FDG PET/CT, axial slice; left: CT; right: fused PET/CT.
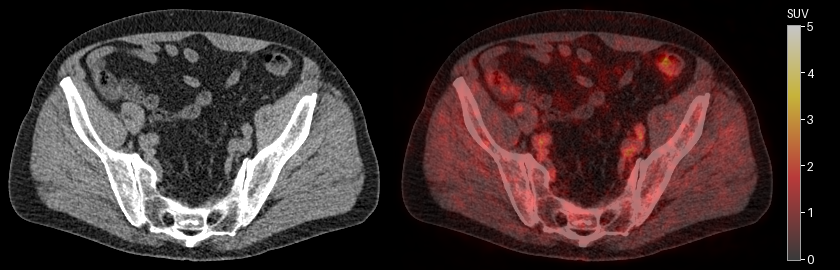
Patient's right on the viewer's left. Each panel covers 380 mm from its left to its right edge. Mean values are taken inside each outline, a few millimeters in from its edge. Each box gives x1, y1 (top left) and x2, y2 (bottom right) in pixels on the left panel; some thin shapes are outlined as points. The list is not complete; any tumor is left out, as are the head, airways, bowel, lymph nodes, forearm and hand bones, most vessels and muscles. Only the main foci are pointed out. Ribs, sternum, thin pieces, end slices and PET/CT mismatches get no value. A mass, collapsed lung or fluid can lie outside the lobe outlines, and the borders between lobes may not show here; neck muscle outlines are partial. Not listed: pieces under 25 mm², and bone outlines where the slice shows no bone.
Pelvic level.
Structures:
- Left iliac artery: x1=241 y1=123 x2=251 y2=134
- Left iliac vein: x1=237 y1=135 x2=251 y2=151
- Right iliac vein: x1=138 y1=133 x2=156 y2=146
- Right deep back muscles: x1=157 y1=234 x2=165 y2=237
- Left gluteus maximus: outline 347,183 354,184 356,194 346,208 289,223 254,242 241,240 250,226 281,201; SUVmean 0.6
- Right gluteus maximus: outline 43,186 76,190 103,201 125,218 143,240 118,236 76,214 49,205 38,194 38,189; SUVmean 0.6
- Left gluteus medius: x1=281 y1=104 x2=357 y2=193; SUVmean 0.9
- Right gluteus medius: x1=32 y1=107 x2=109 y2=194; SUVmean 0.8
- Left gluteus minimus: outline 323,100 333,101 334,106 322,140 310,156 294,166 287,166 289,158 309,136 315,110; SUVmean 0.8
- Right gluteus minimus: outline 60,93 72,128 96,155 100,166 92,165 64,139 55,111 55,97; SUVmean 1.0
- Left iliopsoas: x1=254 y1=81 x2=314 y2=145; SUVmean 0.7
- Right iliopsoas: x1=83 y1=89 x2=143 y2=146; SUVmean 0.7
- Left ilium: outline 312,93 316,93 316,99 308,134 283,163 253,219 244,223 243,189 247,163 280,136 301,98 310,97; SUVmean 1.1
- Right ilium: outline 67,77 76,87 97,134 113,150 128,153 133,158 131,168 140,197 137,225 130,222 121,209 103,161 73,126 66,93 61,86 61,81; SUVmean 1.1
- Sacrum: outline 138,158 153,169 156,175 154,189 158,195 187,209 209,209 205,218 207,226 213,226 223,217 222,209 212,207 232,193 238,172 245,166 242,223 234,230 233,236 210,234 197,240 193,246 187,246 183,239 163,231 150,231 149,223 141,219 141,194 134,166; SUVmean 1.0